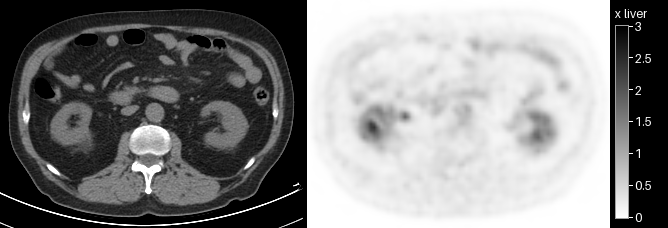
18F-FDG PET/CT, transverse slice; CT on the left, PET in inverted gray scale on the right.
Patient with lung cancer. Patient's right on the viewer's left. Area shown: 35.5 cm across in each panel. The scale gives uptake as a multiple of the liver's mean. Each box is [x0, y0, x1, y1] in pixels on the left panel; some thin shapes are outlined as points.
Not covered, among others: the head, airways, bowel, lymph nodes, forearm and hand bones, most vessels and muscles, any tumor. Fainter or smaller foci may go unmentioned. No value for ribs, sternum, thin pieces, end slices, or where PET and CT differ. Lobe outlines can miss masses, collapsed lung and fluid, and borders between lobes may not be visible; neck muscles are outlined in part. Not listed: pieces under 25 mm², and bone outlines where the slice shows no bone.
Abdominal level.
The left kidney is at [201, 100, 247, 147], mean uptake 1.2 times the liver's. Right kidney, [50, 102, 91, 144], mean uptake 1.3 times the liver's. Pancreas: [127, 86, 140, 92]. The aorta is at [145, 103, 164, 121], mean uptake 0.8 times the liver's. The inferior vena cava is at [122, 106, 137, 115]. Left deep back muscles [153, 170, 215, 202]: mean uptake 0.3 times the liver's. Right deep back muscles, [81, 172, 143, 202], mean uptake 0.3 times the liver's. The left psoas is at [172, 137, 178, 159]. The right psoas is at [118, 136, 126, 160]. Vertebrae (parts of two levels) at [130, 125, 169, 152] and [132, 162, 136, 169] and outline 138,164 146,168 155,165 159,167 159,170 154,172 150,178 149,193 146,192 144,174 140,170 135,170. Right ribs: [23, 112, 28, 122] and [48, 165, 58, 174]. Left rib at [245, 158, 254, 168].
On PET there is increased uptake at [62, 123, 68, 131], in or next to the right kidney (peak uptake 2.4 times the liver's mean).